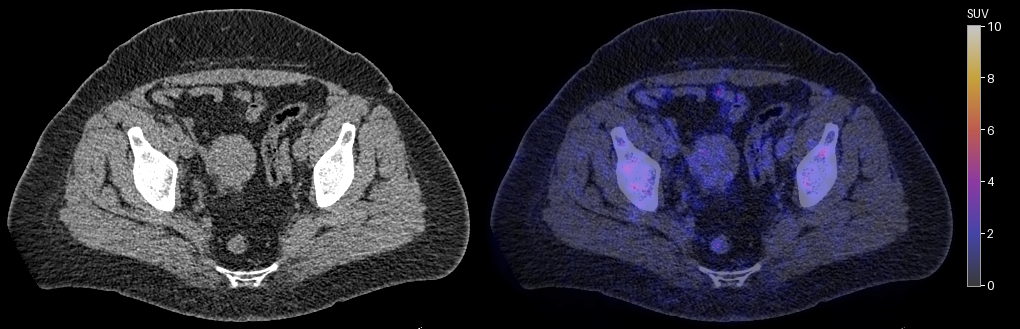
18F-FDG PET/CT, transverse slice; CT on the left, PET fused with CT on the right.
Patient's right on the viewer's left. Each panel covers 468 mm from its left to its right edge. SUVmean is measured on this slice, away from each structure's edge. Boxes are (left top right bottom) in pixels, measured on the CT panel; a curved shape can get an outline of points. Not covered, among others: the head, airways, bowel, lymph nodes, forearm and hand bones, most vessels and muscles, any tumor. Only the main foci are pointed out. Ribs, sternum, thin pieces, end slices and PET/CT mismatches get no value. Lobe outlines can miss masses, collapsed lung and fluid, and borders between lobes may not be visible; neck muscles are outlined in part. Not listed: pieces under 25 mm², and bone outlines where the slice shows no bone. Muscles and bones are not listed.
Pelvic level.
| Structure | Location | Uptake |
|---|---|---|
| left external iliac artery | (303 126 310 137) | - |
| right external iliac artery | (172 124 181 136) | - |
| left external iliac vein | (294 137 306 161) | SUVmean 1.7 |
| right external iliac vein | (180 136 193 158) | SUVmean 1.6 |